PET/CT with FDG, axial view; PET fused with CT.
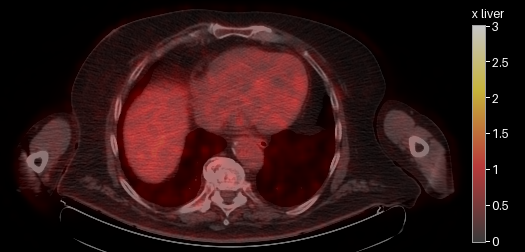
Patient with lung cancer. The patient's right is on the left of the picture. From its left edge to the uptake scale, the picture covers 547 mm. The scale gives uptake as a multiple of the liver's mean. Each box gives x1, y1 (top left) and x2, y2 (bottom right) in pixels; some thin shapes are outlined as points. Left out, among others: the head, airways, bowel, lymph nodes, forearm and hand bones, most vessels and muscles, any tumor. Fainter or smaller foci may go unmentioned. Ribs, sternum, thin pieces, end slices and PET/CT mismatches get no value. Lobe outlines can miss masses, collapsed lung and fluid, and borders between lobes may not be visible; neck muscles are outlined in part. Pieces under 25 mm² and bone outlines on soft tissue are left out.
Lower chest and upper abdomen.
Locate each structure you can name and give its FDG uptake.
[{"structure": "liver", "location": "x1=123 y1=87 x2=188 y2=177", "uptake": "here 0.9 times the whole liver's mean"}, {"structure": "left lower lobe", "location": "x1=257 y1=128 x2=334 y2=205", "uptake": "mean uptake 0.3 times the liver's"}, {"structure": "right lower lobe", "location": "outline 125,106 120,127 122,155 133,175 147,186 161,186 177,177 187,137 191,132 200,128 225,142 220,150 210,155 202,164 199,186 193,197 168,207 145,199 132,185 119,157 118,123", "uptake": "mean uptake 0.4 times the liver's"}, {"structure": "right middle lobe", "location": "x1=125 y1=71 x2=150 y2=105"}, {"structure": "left upper lobe", "location": "x1=319 y1=97 x2=334 y2=128"}, {"structure": "myocardium", "location": "outline 279,55 291,56 302,64 307,77 307,92 298,113 287,126 265,133 257,126 277,121 290,108 299,92 300,73 293,63 279,62 266,69 252,91 240,103 239,110 235,109 232,102 250,73 261,63", "uptake": "mean uptake 0.7 times the liver's"}, {"structure": "left atrium", "location": "x1=233 y1=116 x2=251 y2=127"}, {"structure": "right atrium", "location": "x1=189 y1=79 x2=228 y2=127", "uptake": "mean uptake 0.7 times the liver's"}, {"structure": "left ventricle", "location": "x1=240 y1=63 x2=300 y2=125", "uptake": "mean uptake 0.8 times the liver's"}, {"structure": "right ventricle", "location": "x1=204 y1=47 x2=276 y2=102", "uptake": "mean uptake 0.7 times the liver's"}, {"structure": "aorta", "location": "x1=232 y1=137 x2=263 y2=169", "uptake": "mean uptake 0.7 times the liver's"}, {"structure": "inferior vena cava", "location": "x1=196 y1=120 x2=221 y2=130"}, {"structure": "left deep back muscles", "location": "x1=231 y1=208 x2=272 y2=223", "uptake": "mean uptake 0.2 times the liver's"}, {"structure": "right deep back muscles", "location": "x1=185 y1=208 x2=221 y2=223", "uptake": "mean uptake 0.3 times the liver's"}, {"structure": "left humerus", "location": "x1=409 y1=135 x2=427 y2=156", "uptake": "mean uptake 0.2 times the liver's"}, {"structure": "right humerus", "location": "x1=26 y1=150 x2=48 y2=172"}, {"structure": "sternum", "location": "x1=215 y1=26 x2=254 y2=38"}, {"structure": "vertebrae (parts of two levels)", "location": "x1=204 y1=159 x2=240 y2=180 and x1=219 y1=168 x2=244 y2=190 and x1=212 y1=192 x2=221 y2=200 and x1=234 y1=194 x2=244 y2=200 and x1=214 y1=200 x2=245 y2=214"}, {"structure": "right ribs", "location": "x1=130 y1=63 x2=142 y2=80 and x1=115 y1=99 x2=120 y2=119 and x1=111 y1=135 x2=117 y2=154 and x1=120 y1=179 x2=148 y2=208 and outline 207,185 211,188 207,199 202,201 197,209 179,213 179,208 197,198"}, {"structure": "left ribs", "location": "x1=305 y1=53 x2=326 y2=80 and x1=331 y1=93 x2=337 y2=109 and x1=335 y1=122 x2=340 y2=139 and x1=330 y1=153 x2=339 y2=175 and x1=243 y1=184 x2=257 y2=201 and x1=286 y1=196 x2=317 y2=214"}]